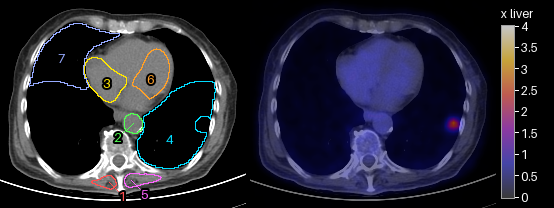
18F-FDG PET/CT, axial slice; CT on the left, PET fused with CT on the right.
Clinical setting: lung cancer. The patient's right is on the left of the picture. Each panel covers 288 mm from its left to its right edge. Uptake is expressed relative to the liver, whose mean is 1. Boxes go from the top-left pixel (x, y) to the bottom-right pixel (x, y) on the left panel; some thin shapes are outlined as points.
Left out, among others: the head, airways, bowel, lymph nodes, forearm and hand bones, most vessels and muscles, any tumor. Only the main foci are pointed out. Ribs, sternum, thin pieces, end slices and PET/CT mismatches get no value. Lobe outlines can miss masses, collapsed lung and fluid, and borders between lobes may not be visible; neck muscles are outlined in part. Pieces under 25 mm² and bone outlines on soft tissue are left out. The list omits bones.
Thoracic level.
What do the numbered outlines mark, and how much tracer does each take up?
1: right deep back muscles
2: aorta, mean uptake 0.7 times the liver's
3: right atrium, mean uptake 0.7 times the liver's
4: left lower lobe, mean uptake 0.2 times the liver's
5: left deep back muscles, mean uptake 0.3 times the liver's
6: left ventricle, mean uptake 0.6 times the liver's
7: right middle lobe, mean uptake 0.2 times the liver's
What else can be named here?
Right lower lobe: (27, 82) to (113, 173); mean uptake 0.2 times the liver's
Left upper lobe: (149, 29) to (212, 90); mean uptake 0.1 times the liver's
Myocardium: outline (151, 43) (166, 45) (175, 62) (172, 87) (164, 98) (156, 102) (151, 102) (150, 99) (165, 87) (170, 72) (169, 59) (163, 50) (156, 47) (151, 49) (131, 84) (128, 81) (135, 59)
Left atrium: (123, 86) to (148, 107); mean uptake 0.6 times the liver's
Right ventricle: (102, 37) to (150, 76); mean uptake 0.7 times the liver's
A focus of increased uptake lies in the left lung field, in or next to the left lower lobe, at (198, 118) to (208, 129); peak uptake 2.7 times the liver's mean.